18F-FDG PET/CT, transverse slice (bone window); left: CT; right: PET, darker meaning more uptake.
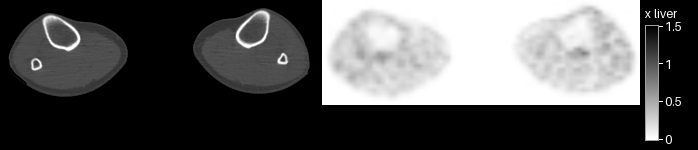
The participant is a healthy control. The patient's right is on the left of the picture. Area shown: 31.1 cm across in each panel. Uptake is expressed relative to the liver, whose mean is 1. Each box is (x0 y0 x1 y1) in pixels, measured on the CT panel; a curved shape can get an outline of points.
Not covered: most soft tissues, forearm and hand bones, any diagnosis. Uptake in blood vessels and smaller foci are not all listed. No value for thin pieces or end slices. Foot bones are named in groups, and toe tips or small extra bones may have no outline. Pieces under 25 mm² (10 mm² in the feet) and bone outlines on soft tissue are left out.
The slice passes through the lower legs.
Left fibula at (277 53 287 65). Right fibula at (30 58 42 70). The left tibia is at (235 10 270 48), mean uptake 0.1 times the liver's. Right tibia (42 14 80 51): mean uptake 0.1 times the liver's.